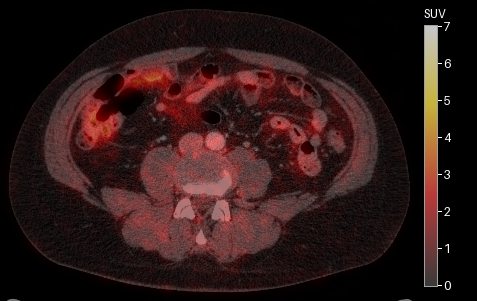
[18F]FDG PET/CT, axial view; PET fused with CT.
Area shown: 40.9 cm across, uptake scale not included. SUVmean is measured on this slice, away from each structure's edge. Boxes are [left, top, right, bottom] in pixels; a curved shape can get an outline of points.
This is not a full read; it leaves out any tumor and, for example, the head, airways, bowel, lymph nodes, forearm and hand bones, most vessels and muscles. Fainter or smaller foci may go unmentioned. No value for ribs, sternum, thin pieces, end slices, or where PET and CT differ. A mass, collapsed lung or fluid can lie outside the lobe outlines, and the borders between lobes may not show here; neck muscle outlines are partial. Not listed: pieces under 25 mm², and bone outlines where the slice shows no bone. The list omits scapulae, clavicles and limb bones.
Abdomen.
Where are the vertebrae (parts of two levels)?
At [184, 172, 230, 195] and [174, 198, 189, 217] and [216, 199, 229, 220] and [180, 207, 193, 217] and [213, 209, 223, 218] and [196, 230, 206, 243].
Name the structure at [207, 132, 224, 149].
Aorta.
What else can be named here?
Right deep back muscles: [125, 210, 193, 257]; SUVmean 1.1
Inferior vena cava: [179, 132, 203, 152]; SUVmean 1.6
Left psoas: [231, 149, 269, 197]; SUVmean 0.8
Left deep back muscles: [211, 210, 275, 258]; SUVmean 1.0
Right psoas: [142, 149, 176, 197]; SUVmean 1.0